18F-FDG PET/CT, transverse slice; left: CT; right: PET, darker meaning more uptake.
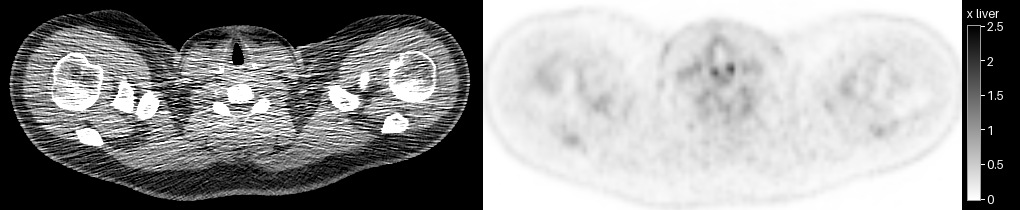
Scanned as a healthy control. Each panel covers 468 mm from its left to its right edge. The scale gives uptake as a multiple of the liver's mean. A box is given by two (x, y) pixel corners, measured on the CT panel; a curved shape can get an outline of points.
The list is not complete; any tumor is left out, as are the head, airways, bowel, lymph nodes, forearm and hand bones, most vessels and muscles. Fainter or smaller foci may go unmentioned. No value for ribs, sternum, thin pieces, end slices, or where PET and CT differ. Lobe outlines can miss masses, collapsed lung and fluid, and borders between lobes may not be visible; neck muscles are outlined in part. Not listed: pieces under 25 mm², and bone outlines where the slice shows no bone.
Level of the middle cervical spine.
Anatomy and uptake:
Left clavicle: (328, 84)-(363, 111); mean uptake 0.4 times the liver's
Right clavicle: (134, 91)-(158, 118); mean uptake 0.4 times the liver's
Left humerus: (388, 51)-(435, 102); mean uptake 0.3 times the liver's
Right humerus: (51, 52)-(103, 110); mean uptake 0.4 times the liver's
Left scapula: (382, 111)-(407, 133) and (357, 70)-(368, 97); mean uptake 0.4 times the liver's
Right scapula: (94, 80)-(135, 115) and (76, 128)-(102, 145); mean uptake 0.6 times the liver's
Cervical vertebrae (parts of two levels): (228, 85)-(252, 102) and (254, 99)-(267, 105) and (213, 102)-(226, 108) and (248, 103)-(269, 116) and (213, 106)-(230, 114); mean uptake 0.5 times the liver's